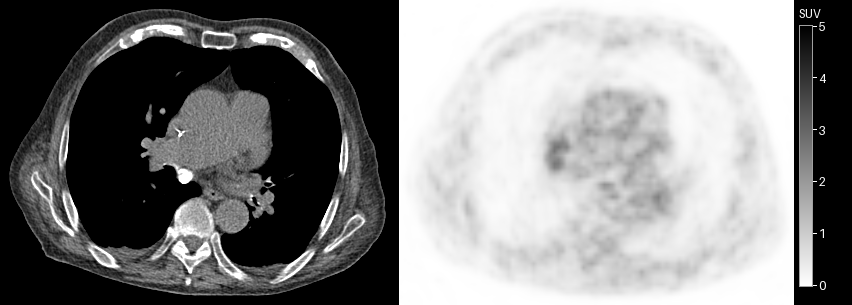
[18F]FDG PET/CT, transverse slice; CT on the left, PET in inverted gray scale on the right.
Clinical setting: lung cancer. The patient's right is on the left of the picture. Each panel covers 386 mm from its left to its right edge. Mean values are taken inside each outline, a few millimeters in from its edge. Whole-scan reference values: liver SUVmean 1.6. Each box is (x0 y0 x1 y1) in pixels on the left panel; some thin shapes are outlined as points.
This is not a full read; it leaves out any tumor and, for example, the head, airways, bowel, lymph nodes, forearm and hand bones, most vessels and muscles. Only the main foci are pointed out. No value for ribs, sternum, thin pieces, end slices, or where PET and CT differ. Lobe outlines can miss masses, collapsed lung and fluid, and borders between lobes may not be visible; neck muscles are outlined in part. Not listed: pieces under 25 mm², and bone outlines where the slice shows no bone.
Chest.
Lower lobe of the left lung (221 201 319 267) and (258 268 272 271): mean SUV 0.5, well below the liver. Lower lobe of the right lung, (78 171 199 248), mean SUV 0.3, well below the liver. The upper lobe of the left lung is at (232 46 340 220), mean SUV 0.2, well below the liver. The upper lobe of the right lung is at (67 38 228 207), mean SUV 0.2, well below the liver. The aorta is at (181 89 226 131) and (215 200 248 233), mean SUV 1.3, below the liver. The pulmonary artery is at (158 91 268 166), mean SUV 1.3, below the liver. Left paraspinal muscles (195 263 228 285): mean SUV 0.8. Right paraspinal muscles, (149 260 183 280), mean SUV 0.6. Left scapula, outline 355,215 360,215 364,220 363,223 326,251 326,247 342,233 347,222, mean SUV 0.7. Right scapula outline 35,172 51,188 53,210 57,217 72,230 72,235 57,223 49,203 33,185 31,177: mean SUV 0.9. The sternum is at (201 31 236 48). Vertebrae (parts of two levels): (174 204 203 236) and (174 241 186 251) and (197 243 209 254) and outline 172,249 176,249 189,257 194,257 197,254 208,256 195,263 191,271 189,271 183,261 172,253. Right ribs at (60 124 68 166) and (63 192 77 230) and (151 230 173 259) and (89 244 119 267). Left ribs: (306 60 323 80) and (340 134 346 174) and (320 198 337 237) and outline 217,236 226,258 248,278 232,276 220,267 213,250 213,241 and outline 307,251 311,251 313,254 299,270 279,282 270,282.